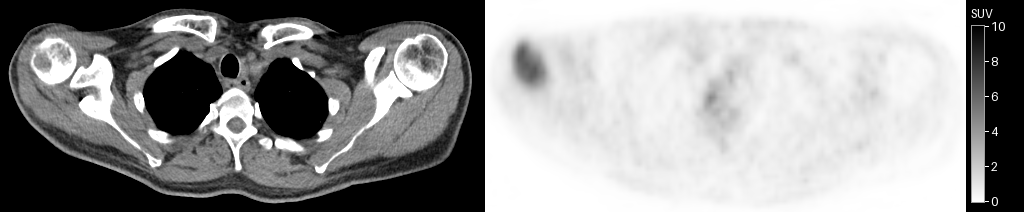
FDG PET/CT, axial view; CT on the left, PET in inverted gray scale on the right.
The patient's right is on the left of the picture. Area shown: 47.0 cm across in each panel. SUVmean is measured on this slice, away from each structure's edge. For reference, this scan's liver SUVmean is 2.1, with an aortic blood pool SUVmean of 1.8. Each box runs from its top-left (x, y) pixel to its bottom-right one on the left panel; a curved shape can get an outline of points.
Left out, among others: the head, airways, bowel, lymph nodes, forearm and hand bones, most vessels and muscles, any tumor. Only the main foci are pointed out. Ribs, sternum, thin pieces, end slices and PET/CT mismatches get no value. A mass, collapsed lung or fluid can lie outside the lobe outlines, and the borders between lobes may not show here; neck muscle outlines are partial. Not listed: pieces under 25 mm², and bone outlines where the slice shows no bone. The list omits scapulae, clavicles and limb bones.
Chest.
[{"structure": "upper lobe of the left lung", "location": "(255, 60) to (326, 137)", "uptake": "mean SUV 0.6, well below the liver"}, {"structure": "upper lobe of the right lung", "location": "(144, 52) to (220, 133)", "uptake": "mean SUV 0.6, well below the liver"}, {"structure": "left paraspinal muscles", "location": "(241, 140) to (274, 170)", "uptake": "mean SUV 0.8"}, {"structure": "right paraspinal muscles", "location": "(195, 135) to (229, 167)", "uptake": "mean SUV 0.8"}, {"structure": "vertebrae (parts of three levels)", "location": "(218, 88) to (248, 105) and outline (244, 102) (253, 108) (249, 125) (256, 129) (256, 133) (250, 134) (237, 149) (240, 165) (237, 168) (227, 138) (210, 128) (220, 124) (220, 112) (224, 106) and (260, 138) to (271, 148)", "uptake": "mean SUV 2.0"}, {"structure": "right ribs", "location": "(153, 48) to (177, 67) and (135, 94) to (143, 111) and (199, 104) to (217, 128) and (149, 131) to (171, 142)"}, {"structure": "left ribs", "location": "(292, 58) to (314, 77) and (329, 98) to (337, 114) and (255, 105) to (260, 117) and (317, 129) to (331, 141) and (275, 139) to (299, 150)"}]
A focus of increased uptake lies at the level of the chest, 19 cm right of the midline, at (28, 41) to (61, 88); SUV up to 6.4 here. There is a focus of increased uptake in the chest, near the midline, next to the spine and a right rib (SUV up to 4.6 here), at (220, 95) to (232, 108). Uptake next to a vertebra can come from degenerative change or muscle, though infection, inflammation or a tumor can look alike.